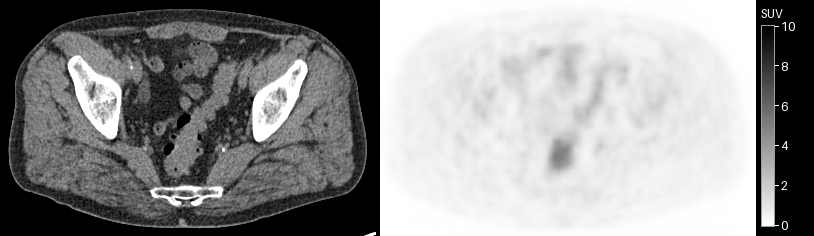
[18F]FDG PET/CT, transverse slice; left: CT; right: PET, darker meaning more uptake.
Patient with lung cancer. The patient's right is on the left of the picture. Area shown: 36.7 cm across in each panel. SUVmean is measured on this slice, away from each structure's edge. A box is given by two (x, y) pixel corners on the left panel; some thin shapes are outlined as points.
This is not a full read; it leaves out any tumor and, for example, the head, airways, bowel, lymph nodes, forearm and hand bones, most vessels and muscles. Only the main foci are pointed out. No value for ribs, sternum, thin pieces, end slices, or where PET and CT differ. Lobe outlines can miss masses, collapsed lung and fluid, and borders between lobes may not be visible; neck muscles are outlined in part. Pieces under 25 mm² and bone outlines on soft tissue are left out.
Pelvic level.
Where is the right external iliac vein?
At (131, 61)-(141, 81).
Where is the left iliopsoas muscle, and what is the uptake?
At (250, 39)-(304, 89); mean SUV 0.9.
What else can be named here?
Sacrum: (150, 185)-(221, 204); mean SUV 1.0
Right iliopsoas muscle: (64, 36)-(123, 81); mean SUV 0.7
Left gluteus maximus: (224, 144)-(349, 209); mean SUV 0.6
Right iliac bone: (68, 56)-(121, 138); mean SUV 1.2
Left external iliac vein: (238, 67)-(249, 87)
Right gluteus medius: (24, 67)-(66, 141); mean SUV 0.7
Left gluteus minimus: outline (313, 61) (318, 61) (318, 90) (314, 104) (297, 126) (284, 130) (301, 100) (308, 67); mean SUV 0.8
Right gluteus maximus: (25, 128)-(149, 213); mean SUV 0.6
Right external iliac artery: (122, 54)-(132, 72)
Left gluteus medius: (278, 59)-(347, 147); mean SUV 0.7
Left iliac bone: (253, 59)-(306, 140); mean SUV 1.3
Right gluteus minimus: outline (51, 57) (60, 61) (67, 90) (90, 127) (71, 120) (54, 98) (47, 73); mean SUV 0.7
Left external iliac artery: (244, 59)-(252, 70)
There is also increased uptake at (172, 143)-(188, 166) (SUV up to 5.0 here), outside the named organs.